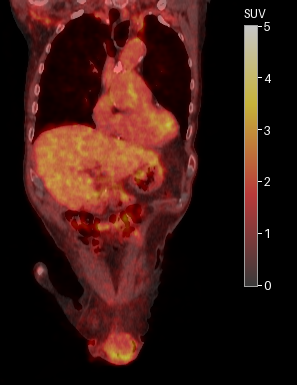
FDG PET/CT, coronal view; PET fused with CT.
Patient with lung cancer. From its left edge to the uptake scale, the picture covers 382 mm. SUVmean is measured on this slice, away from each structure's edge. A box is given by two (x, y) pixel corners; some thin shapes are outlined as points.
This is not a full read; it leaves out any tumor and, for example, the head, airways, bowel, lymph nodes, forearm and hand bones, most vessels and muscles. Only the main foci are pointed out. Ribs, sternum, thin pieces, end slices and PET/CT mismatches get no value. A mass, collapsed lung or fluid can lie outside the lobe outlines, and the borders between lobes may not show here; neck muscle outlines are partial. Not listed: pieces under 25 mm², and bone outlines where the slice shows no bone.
The plane lies in the front part of the trunk.
On this slice:
- Liver: (34, 125)-(157, 208); SUVmean about 2.5
- Right lower lobe: (34, 118)-(75, 136)
- Right middle lobe: (36, 79)-(97, 126); SUVmean about 0.4
- Left upper lobe: (139, 16)-(190, 136); SUVmean about 0.4
- Right upper lobe: (41, 14)-(115, 89) and (109, 11)-(117, 20); SUVmean about 0.4
- Stomach: (128, 163)-(162, 194); SUVmean about 1.6
- Myocardium: (142, 107)-(177, 141); SUVmean about 2.3
- Right atrium: (91, 97)-(116, 134); SUVmean about 1.9
- Left ventricle: (155, 114)-(171, 133); SUVmean about 2.8
- Right ventricle: (114, 97)-(163, 147); SUVmean about 1.9
- Aorta: (109, 40)-(144, 108); SUVmean about 2.1
- Portal and splenic vein: (85, 163)-(94, 168)
- Pulmonary artery: (127, 74)-(150, 97); SUVmean about 2.1
- Right ilium: (38, 269)-(41, 273)
- Left clavicle: (157, 0)-(165, 10)
- Right clavicle: (77, 0)-(84, 4)
- Right humerus: (28, 0)-(47, 6)
- Vertebra: (112, 0)-(127, 8); SUVmean about 1.3
- Right ribs: (70, 11)-(82, 18) and (56, 25)-(63, 32) and (46, 44)-(49, 53) and (39, 65)-(43, 73) and (34, 86)-(38, 96) and (32, 104)-(36, 113) and (29, 128)-(33, 141) and (30, 171)-(33, 177)
- Left ribs: (158, 18)-(168, 25) and (178, 33)-(182, 41) and (188, 60)-(190, 66) and (190, 81)-(193, 89) and (189, 104)-(192, 113) and (186, 127)-(190, 138) and (188, 156)-(194, 164)